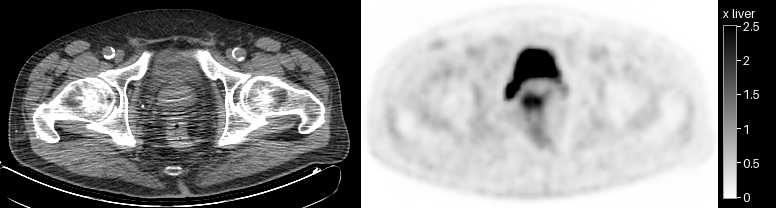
FDG PET/CT, axial slice; CT on the left, PET in inverted gray scale on the right.
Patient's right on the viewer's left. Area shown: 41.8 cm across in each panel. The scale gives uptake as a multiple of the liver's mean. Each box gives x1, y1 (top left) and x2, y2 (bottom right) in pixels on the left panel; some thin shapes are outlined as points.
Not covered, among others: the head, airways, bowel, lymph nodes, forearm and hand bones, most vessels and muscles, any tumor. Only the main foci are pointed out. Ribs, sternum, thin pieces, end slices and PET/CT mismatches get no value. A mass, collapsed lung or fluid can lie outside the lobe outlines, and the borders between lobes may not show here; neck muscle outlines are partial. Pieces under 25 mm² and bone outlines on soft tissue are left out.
Pelvis.
Urinary bladder x1=149 y1=49 x2=202 y2=105: peak over 2.5 x liver, where the scale ends. Left femoral artery at x1=232 y1=48 x2=245 y2=60. Right femoral artery: x1=102 y1=47 x2=113 y2=58. Left femoral vein at x1=225 y1=50 x2=234 y2=61. Right femoral vein at x1=114 y1=50 x2=123 y2=62. Left gluteus maximus, x1=198 y1=135 x2=325 y2=185, mean uptake 0.3 times the liver's. Right gluteus maximus, x1=35 y1=142 x2=157 y2=186, mean uptake 0.4 times the liver's. Left iliopsoas x1=250 y1=53 x2=284 y2=77: mean uptake 0.4 times the liver's. Right iliopsoas x1=74 y1=52 x2=100 y2=70: mean uptake 0.5 times the liver's. The left acetabulum, superior pubic ramus and ischium are at outline 198,50 206,51 221,66 248,76 233,90 232,101 263,116 266,123 247,133 239,142 218,145 226,123 224,85 204,71 195,56, mean uptake 0.4 times the liver's. Right acetabulum, superior pubic ramus and ischium, outline 145,52 150,56 144,73 125,91 127,123 135,142 132,146 120,145 107,135 87,127 109,115 120,103 118,90 100,74 128,67, mean uptake 0.6 times the liver's. Coccyx or lowest sacrum at x1=165 y1=167 x2=180 y2=174. Left femur, x1=240 y1=76 x2=324 y2=133, mean uptake 0.2 times the liver's. Right femur x1=33 y1=77 x2=114 y2=142: mean uptake 0.3 times the liver's.